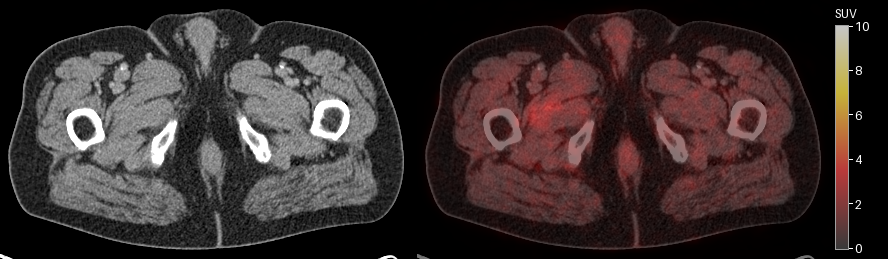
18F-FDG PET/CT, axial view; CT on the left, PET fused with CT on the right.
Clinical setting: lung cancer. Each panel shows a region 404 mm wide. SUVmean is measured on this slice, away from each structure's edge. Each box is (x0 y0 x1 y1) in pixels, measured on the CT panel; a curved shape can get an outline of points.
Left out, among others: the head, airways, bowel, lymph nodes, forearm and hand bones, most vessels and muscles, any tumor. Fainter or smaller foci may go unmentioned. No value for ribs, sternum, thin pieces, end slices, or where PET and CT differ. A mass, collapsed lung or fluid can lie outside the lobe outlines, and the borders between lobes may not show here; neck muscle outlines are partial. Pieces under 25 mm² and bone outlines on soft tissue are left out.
The slice passes through the pelvis.
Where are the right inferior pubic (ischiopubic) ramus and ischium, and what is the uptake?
At (151 120 176 163); SUVmean 1.0.
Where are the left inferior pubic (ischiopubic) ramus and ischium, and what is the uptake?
At (237 113 270 162); SUVmean 1.2.
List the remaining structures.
Right gluteus maximus: (54 166 182 222); SUVmean 1.0
Left femur: (310 99 349 140); SUVmean 1.2
Left gluteus maximus: (248 155 371 217); SUVmean 0.9
Right femur: (66 108 105 149); SUVmean 0.9